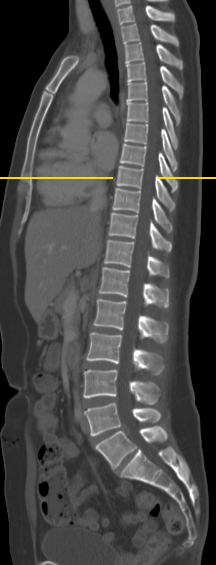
The yellow line on this side view shows where the following axial slice lies.
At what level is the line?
The line runs through the body of T9.
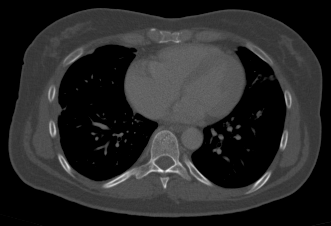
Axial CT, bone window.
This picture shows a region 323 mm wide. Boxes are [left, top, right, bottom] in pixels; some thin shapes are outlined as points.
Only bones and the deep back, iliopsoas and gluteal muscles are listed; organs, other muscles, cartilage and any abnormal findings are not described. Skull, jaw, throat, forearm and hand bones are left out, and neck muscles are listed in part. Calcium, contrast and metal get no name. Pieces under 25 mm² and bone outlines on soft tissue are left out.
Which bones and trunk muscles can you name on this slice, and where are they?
[{"structure": "part of T8", "location": "[161, 177, 168, 186]"}, {"structure": "T9 vertebra", "location": "[136, 130, 189, 179]"}, {"structure": "left 5th rib", "location": "[250, 44, 272, 65]"}, {"structure": "left 6th rib", "location": "[284, 92, 291, 108]"}, {"structure": "left 7th rib", "location": "[279, 130, 286, 149]"}, {"structure": "left 8th rib", "location": "[244, 172, 269, 194]"}, {"structure": "left 9th rib", "location": "[185, 159, 211, 186]"}, {"structure": "right 5th rib", "location": "[62, 49, 81, 65]"}, {"structure": "right 6th rib", "location": "[48, 86, 54, 102]"}, {"structure": "right 7th rib", "location": "[50, 121, 55, 137]"}, {"structure": "right 8th rib", "location": "[59, 155, 74, 177]"}, {"structure": "right 9th rib", "location": "[104, 166, 140, 186]"}, {"structure": "sternum", "location": "[158, 32, 181, 42]"}, {"structure": "left deep back muscles", "location": "[169, 177, 214, 199]"}, {"structure": "right deep back muscles", "location": "[119, 175, 160, 196]"}]